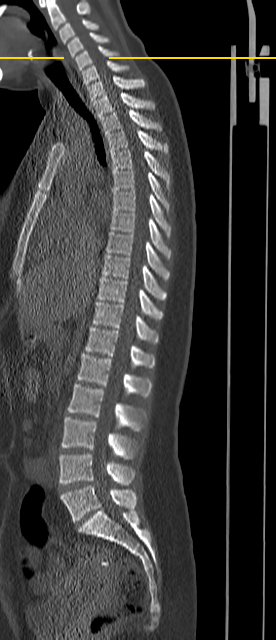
Sagittal CT along the spine; the yellow line, broken over the vertebra, marks the level of the next picture.
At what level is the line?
The line crosses the C5 vertebral body.
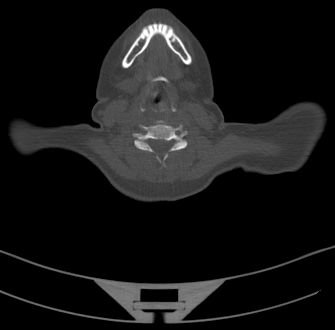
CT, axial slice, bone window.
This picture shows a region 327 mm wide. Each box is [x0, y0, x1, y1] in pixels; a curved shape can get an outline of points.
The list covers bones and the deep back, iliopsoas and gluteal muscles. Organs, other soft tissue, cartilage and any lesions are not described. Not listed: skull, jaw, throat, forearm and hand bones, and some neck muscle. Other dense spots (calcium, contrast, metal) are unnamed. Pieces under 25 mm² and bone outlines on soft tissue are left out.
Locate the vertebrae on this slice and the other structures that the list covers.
[{"structure": "C5 vertebra", "location": "[134, 125, 186, 150] and [135, 140, 151, 150]"}, {"structure": "left deep back muscles (part)", "location": "[167, 153, 188, 175]"}, {"structure": "right deep back muscles (part)", "location": "[127, 153, 153, 173]"}]